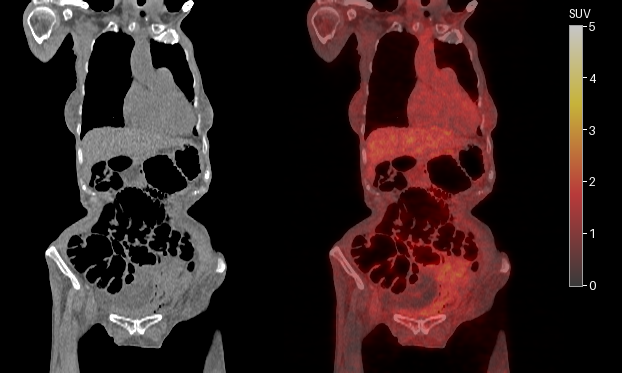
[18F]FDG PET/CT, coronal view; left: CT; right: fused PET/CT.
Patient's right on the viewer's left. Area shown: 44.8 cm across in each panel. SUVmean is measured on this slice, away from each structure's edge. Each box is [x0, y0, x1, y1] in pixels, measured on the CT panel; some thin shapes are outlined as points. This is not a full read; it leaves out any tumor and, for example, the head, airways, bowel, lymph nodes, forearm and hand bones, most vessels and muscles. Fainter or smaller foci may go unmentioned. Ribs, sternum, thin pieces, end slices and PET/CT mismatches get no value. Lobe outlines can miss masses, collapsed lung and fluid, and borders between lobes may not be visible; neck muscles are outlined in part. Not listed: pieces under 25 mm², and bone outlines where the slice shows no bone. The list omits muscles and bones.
The plane lies in the front part of the trunk.
Liver [83, 127, 184, 168]: SUVmean 1.8. Right lower lobe: [81, 131, 84, 136]. Right middle lobe, [81, 77, 129, 130], SUVmean 0.3. Left upper lobe, [151, 39, 193, 100] and [193, 127, 196, 134], SUVmean 0.4. Right upper lobe [87, 30, 132, 78]: SUVmean 0.3. The stomach is at [171, 141, 199, 179], SUVmean 0.4. The left thyroid lobe is at [139, 0, 150, 10]. The right thyroid lobe is at [131, 0, 138, 10]. Myocardium [160, 92, 194, 132]: SUVmean 1.4. Right atrium [122, 81, 143, 121]: SUVmean 1.4. Left ventricle [171, 101, 192, 130]: SUVmean 1.4. Right ventricle [134, 69, 176, 132]: SUVmean 1.5. Aorta, [130, 43, 153, 85], SUVmean 1.4. Right external iliac or femoral artery: [85, 291, 93, 318]. Right femoral vein at [92, 302, 96, 318]. Pulmonary artery: [162, 67, 167, 72].